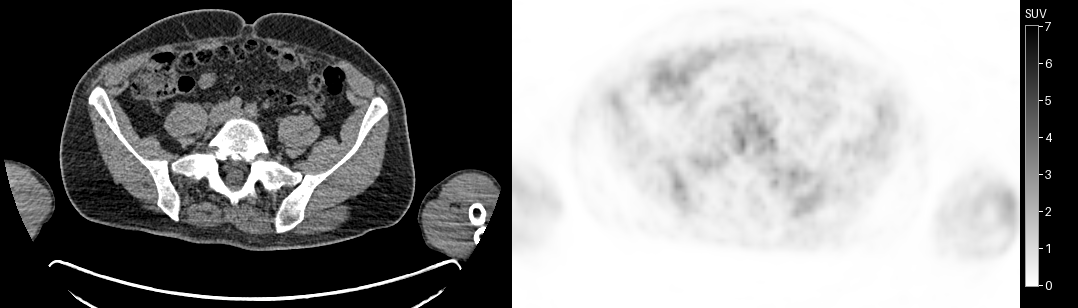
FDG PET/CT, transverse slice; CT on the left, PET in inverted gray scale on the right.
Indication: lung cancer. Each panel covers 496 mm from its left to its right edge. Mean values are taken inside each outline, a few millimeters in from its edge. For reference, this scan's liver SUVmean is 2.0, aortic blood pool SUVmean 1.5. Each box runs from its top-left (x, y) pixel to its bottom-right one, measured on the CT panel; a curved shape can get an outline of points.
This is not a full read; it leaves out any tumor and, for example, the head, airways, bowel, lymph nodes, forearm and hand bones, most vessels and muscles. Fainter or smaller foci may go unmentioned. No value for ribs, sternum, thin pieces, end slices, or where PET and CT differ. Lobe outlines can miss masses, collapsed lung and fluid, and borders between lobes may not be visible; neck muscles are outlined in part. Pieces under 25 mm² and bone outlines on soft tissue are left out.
The slice passes through the pelvis.
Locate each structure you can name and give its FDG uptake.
Outlined structures:
Left common iliac artery: (246, 104) to (259, 115)
Right common iliac artery: (229, 96) to (242, 108)
Left common iliac vein: (231, 109) to (247, 117)
Right common iliac vein: (209, 102) to (228, 126); mean SUV 1.3, below the liver
Left paraspinal muscles: (235, 201) to (270, 232); mean SUV 0.6
Right paraspinal muscles: (184, 190) to (223, 225); mean SUV 0.5
Left gluteus maximus: (303, 207) to (348, 231); mean SUV 0.5
Left gluteus medius: outline (381, 122) (385, 125) (384, 154) (371, 183) (359, 194) (336, 205) (312, 209) (312, 198) (317, 190) (361, 151) (372, 130); mean SUV 0.8
Right gluteus medius: outline (92, 113) (105, 122) (120, 146) (148, 172) (156, 189) (154, 195) (140, 197) (112, 175) (98, 151); mean SUV 0.7
Left iliacus muscle: outline (357, 107) (364, 109) (364, 117) (350, 148) (322, 168) (304, 169) (303, 162) (314, 149) (326, 139) (336, 138) (349, 113); mean SUV 0.8
Left psoas muscle: (277, 116) to (317, 152); mean SUV 0.8
Right psoas muscle: (166, 104) to (207, 140); mean SUV 0.8
Right iliacus muscle: outline (117, 107) (141, 138) (153, 138) (162, 145) (165, 157) (144, 154) (129, 140) (118, 121); mean SUV 0.7
Left iliac bone: outline (377, 96) (384, 101) (387, 111) (371, 125) (356, 151) (314, 187) (303, 209) (302, 220) (293, 228) (278, 232) (275, 218) (284, 199) (300, 186) (304, 176) (325, 172) (352, 148) (369, 105); mean SUV 1.5
Right iliac bone: outline (98, 85) (110, 102) (119, 128) (137, 151) (151, 161) (166, 162) (168, 180) (179, 196) (177, 220) (158, 206) (157, 185) (146, 165) (127, 149) (89, 101) (92, 90); mean SUV 1.6
Sacrum: outline (215, 152) (227, 155) (223, 160) (216, 159) (216, 171) (232, 193) (239, 192) (251, 175) (251, 162) (246, 160) (246, 156) (253, 156) (252, 161) (277, 162) (291, 172) (299, 173) (300, 180) (294, 184) (281, 184) (276, 191) (269, 191) (262, 181) (255, 180) (254, 194) (244, 195) (232, 203) (227, 195) (209, 186) (205, 175) (194, 178) (172, 169) (172, 162) (184, 156) (197, 153) (214, 155); mean SUV 1.7
Vertebra: (211, 119) to (267, 156); mean SUV 2.2